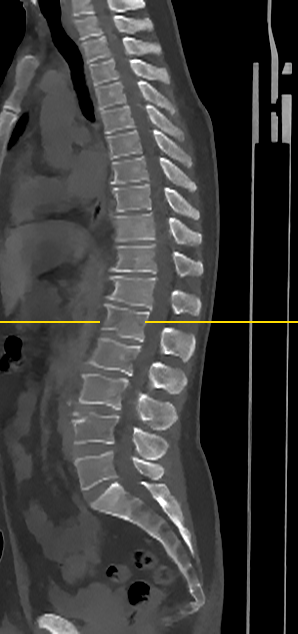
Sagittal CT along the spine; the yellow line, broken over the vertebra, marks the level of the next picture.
The slice is at L1.
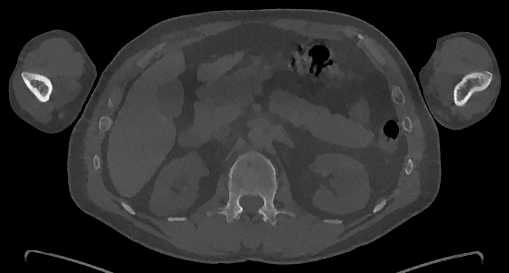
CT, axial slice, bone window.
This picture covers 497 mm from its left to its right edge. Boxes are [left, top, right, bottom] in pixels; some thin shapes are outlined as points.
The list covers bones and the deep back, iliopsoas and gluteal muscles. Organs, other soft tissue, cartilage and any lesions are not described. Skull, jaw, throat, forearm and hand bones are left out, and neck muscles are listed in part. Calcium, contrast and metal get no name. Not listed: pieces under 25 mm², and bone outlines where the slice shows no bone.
L1 vertebra: [206, 152, 296, 224]. Left 8th rib: [393, 87, 404, 104]. The left 9th rib is at [402, 117, 410, 132]. Left 10th rib at [405, 160, 412, 173]. Left 11th rib: [373, 200, 384, 213]. Left 12th rib at [323, 219, 339, 223]. The right 8th rib is at [108, 97, 112, 106]. Right 9th rib: [99, 117, 110, 130]. Right 10th rib: [93, 156, 99, 169]. Right 11th rib: [122, 204, 135, 215]. Right 12th rib: [168, 217, 186, 221]. Left humerus at [453, 70, 492, 106]. Right humerus at [22, 70, 51, 101]. Left deep back muscles: [260, 217, 333, 252]. Right deep back muscles at [168, 219, 246, 250]. Left psoas at [282, 177, 289, 199]. Right psoas: [217, 179, 224, 196].